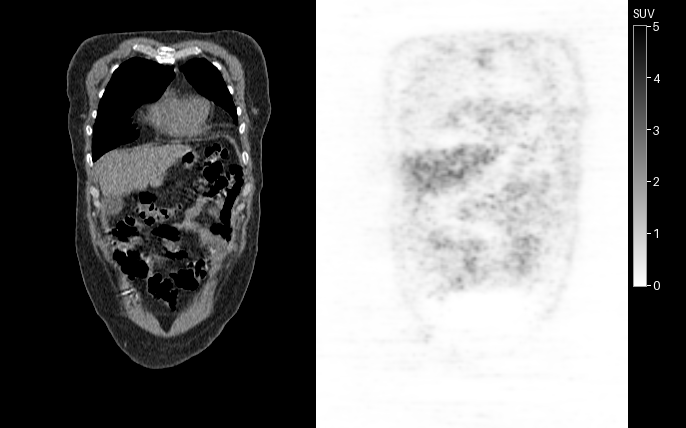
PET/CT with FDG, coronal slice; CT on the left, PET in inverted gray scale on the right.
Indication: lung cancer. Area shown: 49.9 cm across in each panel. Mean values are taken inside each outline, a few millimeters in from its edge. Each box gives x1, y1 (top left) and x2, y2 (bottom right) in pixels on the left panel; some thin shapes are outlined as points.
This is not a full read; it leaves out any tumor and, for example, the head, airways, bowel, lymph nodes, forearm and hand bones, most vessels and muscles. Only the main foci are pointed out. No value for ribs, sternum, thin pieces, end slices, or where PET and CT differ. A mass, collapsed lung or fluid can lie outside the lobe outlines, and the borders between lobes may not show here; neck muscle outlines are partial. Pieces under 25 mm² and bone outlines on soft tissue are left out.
The plane lies in the front part of the trunk.
Gallbladder x1=105 y1=197 x2=121 y2=213: SUVmean 0.5, well below the liver. The liver is at x1=94 y1=145 x2=190 y2=198, SUVmean 1.7. Right lower lobe: x1=106 y1=146 x2=115 y2=151. The right middle lobe is at x1=92 y1=96 x2=159 y2=155, SUVmean 0.3, well below the liver. Left upper lobe x1=183 y1=60 x2=236 y2=121: SUVmean 0.2, well below the liver. The right upper lobe is at x1=101 y1=58 x2=173 y2=100, SUVmean 0.3, well below the liver. Stomach: x1=179 y1=150 x2=198 y2=168. Myocardium: x1=185 y1=96 x2=209 y2=121. The left ventricle is at x1=190 y1=101 x2=204 y2=115, SUVmean 1.1, below the liver. Right ventricle, x1=148 y1=94 x2=201 y2=136, SUVmean 0.8, below the liver. Sternum at x1=155 y1=47 x2=174 y2=63. Right ribs: x1=112 y1=66 x2=117 y2=70 and x1=99 y1=90 x2=103 y2=97 and x1=93 y1=111 x2=95 y2=117 and x1=86 y1=126 x2=91 y2=134 and x1=87 y1=154 x2=92 y2=166. The left ribs are at x1=196 y1=49 x2=199 y2=53 and x1=213 y1=62 x2=219 y2=68 and x1=228 y1=86 x2=231 y2=93 and x1=237 y1=107 x2=240 y2=115 and x1=239 y1=124 x2=243 y2=132 and x1=243 y1=152 x2=246 y2=162.